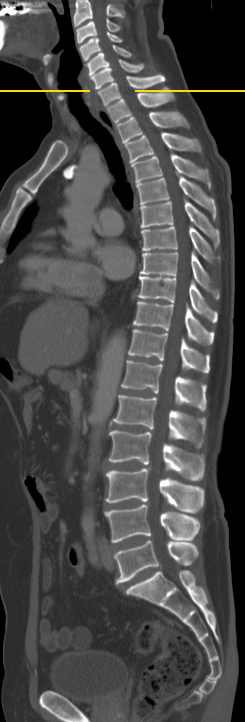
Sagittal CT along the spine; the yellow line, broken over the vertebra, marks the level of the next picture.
The line crosses the C7 vertebral body.
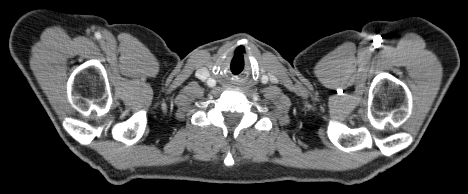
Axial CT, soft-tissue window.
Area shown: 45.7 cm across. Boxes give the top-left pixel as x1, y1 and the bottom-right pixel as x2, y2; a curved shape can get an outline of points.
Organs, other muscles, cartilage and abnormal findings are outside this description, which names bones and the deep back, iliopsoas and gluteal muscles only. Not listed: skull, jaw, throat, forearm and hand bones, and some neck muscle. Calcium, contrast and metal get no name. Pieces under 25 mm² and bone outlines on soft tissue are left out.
Anatomy:
C7 vertebra: outline 223,93 239,93 240,95 245,96 245,98 249,102 251,102 250,111 248,112 244,111 229,111 228,109 227,111 225,109 220,109 219,112 216,111 212,111 211,112 211,115 214,118 222,119 222,123 227,128 227,135 223,134 223,128 221,126 219,126 218,124 214,124 209,120 208,113 211,112 214,109 215,106 213,101 209,101 207,106 205,107 197,106 195,104 197,102 214,101 215,99 218,99 and x1=234 y1=115 x2=256 y2=137 and x1=257 y1=105 x2=267 y2=112
Part of T1: x1=191 y1=112 x2=208 y2=124 and x1=257 y1=118 x2=270 y2=129 and x1=225 y1=155 x2=233 y2=164
Left clavicle: x1=328 y1=121 x2=371 y2=152
Right clavicle: x1=106 y1=111 x2=145 y2=145
Left humerus: x1=368 y1=72 x2=411 y2=129
Right humerus: x1=67 y1=59 x2=111 y2=118
Left scapula: x1=369 y1=130 x2=410 y2=155
Right scapula: x1=64 y1=117 x2=107 y2=143
Left deep back muscles (part): x1=237 y1=130 x2=267 y2=158
Right deep back muscles (part): x1=194 y1=128 x2=222 y2=157